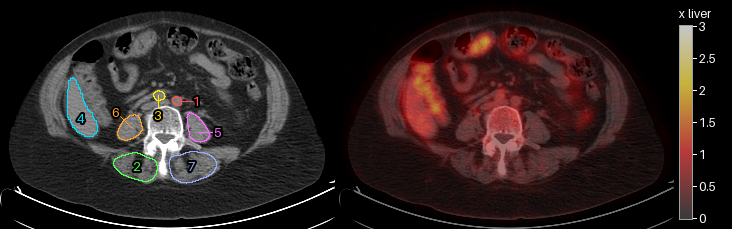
[18F]FDG PET/CT, axial slice; left: CT; right: fused PET/CT.
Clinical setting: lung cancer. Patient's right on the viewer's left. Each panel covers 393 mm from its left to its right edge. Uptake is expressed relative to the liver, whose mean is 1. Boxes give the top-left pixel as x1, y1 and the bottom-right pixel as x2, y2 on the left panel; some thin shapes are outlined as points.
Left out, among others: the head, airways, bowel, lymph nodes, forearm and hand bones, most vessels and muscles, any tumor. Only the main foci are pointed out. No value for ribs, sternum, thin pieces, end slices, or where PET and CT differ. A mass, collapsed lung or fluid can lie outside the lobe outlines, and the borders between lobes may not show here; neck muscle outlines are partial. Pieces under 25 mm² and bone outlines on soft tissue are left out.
Abdominal level.
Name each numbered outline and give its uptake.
1: left common iliac artery
2: right deep back muscles, mean uptake 0.3 times the liver's
3: right common iliac artery
4: liver, mean uptake on this slice 1.0 times the whole liver's mean
5: left psoas, mean uptake 0.3 times the liver's
6: right psoas, mean uptake 0.4 times the liver's
7: left deep back muscles, mean uptake 0.3 times the liver's
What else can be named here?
Left common iliac vein: x1=155 y1=99 x2=169 y2=105
Right common iliac vein: x1=143 y1=102 x2=151 y2=109
Vertebrae (parts of two levels): outline 162,106 171,107 178,112 182,135 199,146 196,148 185,144 179,150 172,145 167,146 163,173 160,170 161,148 153,144 148,153 143,152 143,139 148,133 148,117 and x1=149 y1=145 x2=155 y2=155 and x1=168 y1=146 x2=174 y2=150; mean uptake 0.8 times the liver's